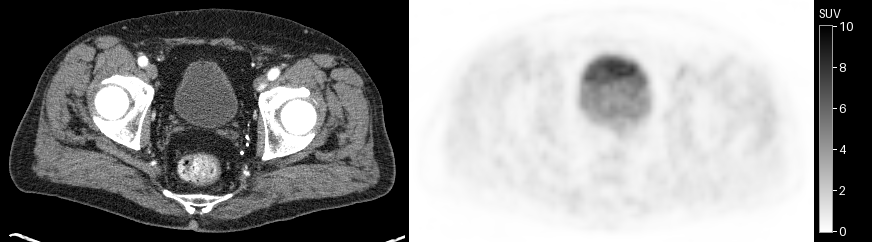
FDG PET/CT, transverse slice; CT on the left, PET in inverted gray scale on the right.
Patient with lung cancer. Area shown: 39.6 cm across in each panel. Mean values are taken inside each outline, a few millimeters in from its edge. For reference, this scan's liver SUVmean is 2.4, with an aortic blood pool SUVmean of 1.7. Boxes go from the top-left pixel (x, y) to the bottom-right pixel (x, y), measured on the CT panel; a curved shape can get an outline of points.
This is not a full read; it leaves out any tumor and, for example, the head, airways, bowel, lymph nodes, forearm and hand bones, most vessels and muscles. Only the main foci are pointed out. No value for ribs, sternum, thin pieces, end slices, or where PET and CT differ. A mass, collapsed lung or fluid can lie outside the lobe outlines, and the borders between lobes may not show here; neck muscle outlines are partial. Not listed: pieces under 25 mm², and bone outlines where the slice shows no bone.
The slice passes through the pelvis.
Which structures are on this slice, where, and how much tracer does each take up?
| Structure | Location | Uptake |
|---|---|---|
| bladder | (174, 61) to (236, 127) | SUV up to 8.0 here |
| left external iliac or femoral artery | (268, 68) to (279, 79) | - |
| right external iliac or femoral artery | (137, 56) to (147, 67) | - |
| left external iliac or femoral vein | (254, 76) to (267, 90) | - |
| right external iliac or femoral vein | (147, 65) to (158, 79) | - |
| left gluteus maximus | (220, 157) to (373, 215) | mean SUV 0.8 |
| right gluteus maximus | (37, 137) to (167, 210) | mean SUV 0.8 |
| left gluteus medius | (320, 96) to (364, 161) | mean SUV 1.3 |
| right gluteus medius | (45, 71) to (76, 139) | mean SUV 1.2 |
| left gluteus minimus | (313, 91) to (341, 148) | mean SUV 1.2 |
| right gluteus minimus | outline (76, 89) (81, 91) (82, 102) (95, 123) (98, 131) (96, 133) (86, 127) (73, 110) (71, 100) | - |
| left iliopsoas muscle | (277, 60) to (319, 85) | mean SUV 1.2 |
| right iliopsoas muscle | (103, 43) to (139, 75) | mean SUV 1.1 |
| left iliac bone and acetabulum | (259, 86) to (315, 159) | mean SUV 1.1 |
| right iliac bone and acetabulum | (96, 76) to (152, 148) | mean SUV 0.9 |
| sacrum | outline (165, 189) (180, 196) (232, 196) (216, 202) (207, 212) (202, 212) (202, 205) (194, 205) (190, 213) (178, 199) (165, 195) | mean SUV 0.8 |
| left femur | (280, 100) to (317, 134) | mean SUV 0.6 |
| right femur | (93, 86) to (128, 118) | mean SUV 0.5 |
On PET there is increased uptake at (174, 56) to (237, 111), (196, 103) to (221, 116) and (218, 113) to (227, 116), in or next to the bladder (highest among them: SUV up to 8.0 here).